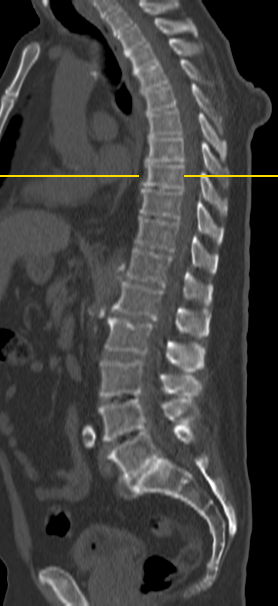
The yellow line on this side view shows where the following axial slice lies.
The line crosses the T9 vertebral body.
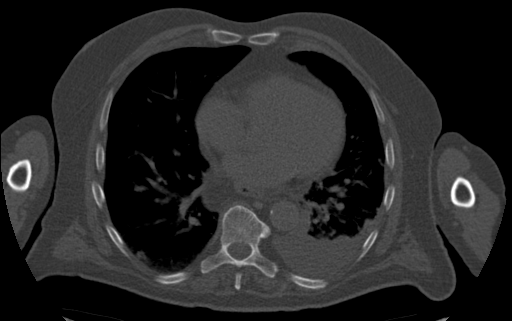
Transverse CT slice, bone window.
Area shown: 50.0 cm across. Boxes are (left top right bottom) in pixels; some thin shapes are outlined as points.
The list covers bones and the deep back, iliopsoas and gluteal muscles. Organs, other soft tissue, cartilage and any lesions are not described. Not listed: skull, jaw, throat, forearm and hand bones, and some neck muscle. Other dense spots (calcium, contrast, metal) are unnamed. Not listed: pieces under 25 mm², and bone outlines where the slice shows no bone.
[{"structure": "part of T8", "location": "(235 272 240 288)"}, {"structure": "T9", "location": "(201 206 276 276)"}, {"structure": "left rib 5", "location": "(371 92 383 122)"}, {"structure": "left rib 6", "location": "(386 140 393 168)"}, {"structure": "left rib 7", "location": "(384 186 393 210)"}, {"structure": "left rib 8", "location": "(359 231 376 258)"}, {"structure": "left rib 9", "location": "(289 275 324 287)"}, {"structure": "right rib 5", "location": "(101 91 112 130)"}, {"structure": "right rib 6", "location": "(96 146 103 170)"}, {"structure": "right rib 7", "location": "(93 183 103 207)"}, {"structure": "right rib 8", "location": "(107 226 126 255)"}, {"structure": "right rib 9", "location": "(157 272 187 283)"}, {"structure": "sternum", "location": "(215 30 272 44)"}, {"structure": "left humerus", "location": "(450 176 475 208)"}, {"structure": "right humerus", "location": "(6 159 31 192)"}, {"structure": "left paraspinal muscles", "location": "(244 269 282 291)"}, {"structure": "right paraspinal muscles", "location": "(192 268 233 290)"}]